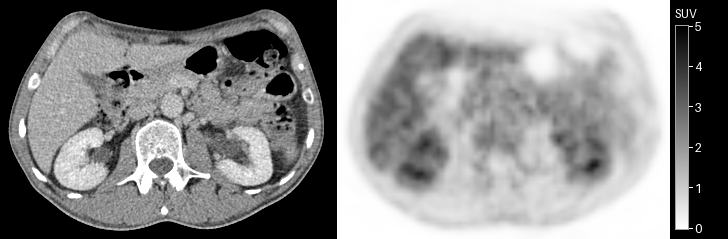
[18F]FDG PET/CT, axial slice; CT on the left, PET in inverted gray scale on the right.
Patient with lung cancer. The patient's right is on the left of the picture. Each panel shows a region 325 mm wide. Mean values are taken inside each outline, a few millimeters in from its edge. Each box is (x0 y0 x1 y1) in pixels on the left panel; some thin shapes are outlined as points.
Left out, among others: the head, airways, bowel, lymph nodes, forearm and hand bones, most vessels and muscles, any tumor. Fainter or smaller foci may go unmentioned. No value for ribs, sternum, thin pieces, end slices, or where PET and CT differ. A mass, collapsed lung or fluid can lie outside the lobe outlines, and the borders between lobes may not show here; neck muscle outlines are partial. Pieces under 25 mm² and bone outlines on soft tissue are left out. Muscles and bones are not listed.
Abdomen.
[{"structure": "gallbladder", "location": "(83 74 106 92)", "uptake": "mean SUV 1.5"}, {"structure": "left kidney", "location": "(218 126 272 184)", "uptake": "mean SUV 2.8"}, {"structure": "right kidney", "location": "(53 128 106 188)", "uptake": "mean SUV 3.0"}, {"structure": "liver", "location": "outline 79,32 112,37 129,46 199,47 182,59 146,72 124,64 100,75 83,73 83,81 94,91 97,112 55,149 49,170 44,172 30,148 27,127 30,105 61,46", "uptake": "mean SUV 2.6"}, {"structure": "pancreas", "location": "(127 71 194 99)", "uptake": "mean SUV 2.0"}, {"structure": "spleen", "location": "(287 146 296 158)"}, {"structure": "stomach with its contents", "location": "(146 45 223 78)", "uptake": "mean SUV 0.3"}, {"structure": "aorta", "location": "(161 94 183 116)", "uptake": "mean SUV 2.1"}, {"structure": "IVC", "location": "(129 100 154 118)", "uptake": "mean SUV 2.0"}]